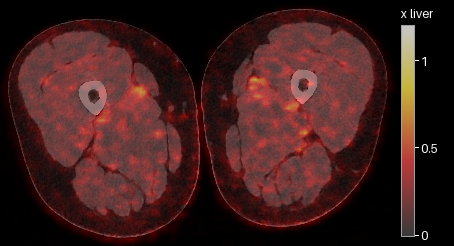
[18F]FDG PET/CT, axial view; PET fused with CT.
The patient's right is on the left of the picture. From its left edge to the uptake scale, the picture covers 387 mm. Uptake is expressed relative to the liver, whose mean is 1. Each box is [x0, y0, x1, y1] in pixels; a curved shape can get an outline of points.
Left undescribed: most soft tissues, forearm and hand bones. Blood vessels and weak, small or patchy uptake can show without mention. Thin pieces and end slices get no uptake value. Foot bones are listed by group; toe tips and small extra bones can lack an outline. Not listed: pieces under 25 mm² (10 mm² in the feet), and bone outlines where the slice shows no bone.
Thigh level.
[{"structure": "left femur", "location": "[291, 67, 318, 102]", "uptake": "mean uptake 0.2 times the liver's"}, {"structure": "right femur", "location": "[78, 79, 106, 114]", "uptake": "mean uptake 0.1 times the liver's"}]